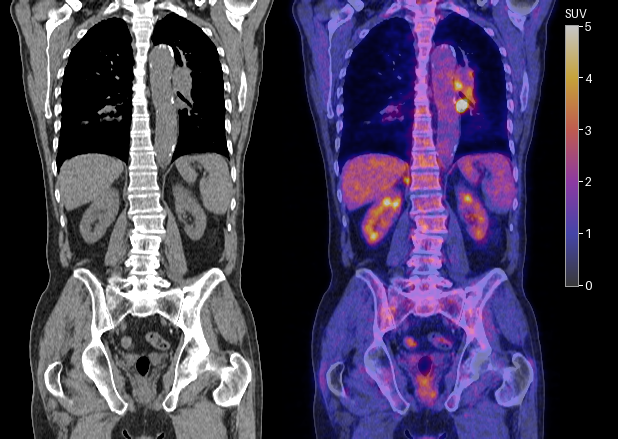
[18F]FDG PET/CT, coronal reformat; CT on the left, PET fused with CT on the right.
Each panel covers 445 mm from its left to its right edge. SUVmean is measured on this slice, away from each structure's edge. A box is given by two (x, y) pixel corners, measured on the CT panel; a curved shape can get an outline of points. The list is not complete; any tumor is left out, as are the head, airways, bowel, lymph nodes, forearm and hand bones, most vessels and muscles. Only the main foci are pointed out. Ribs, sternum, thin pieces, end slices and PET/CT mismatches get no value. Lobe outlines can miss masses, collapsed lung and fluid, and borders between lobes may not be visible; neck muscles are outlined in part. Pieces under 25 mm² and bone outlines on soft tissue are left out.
The plane lies in the back part of the trunk.
[{"structure": "left kidney", "location": "(173, 186)-(206, 239)", "uptake": "mean SUV 2.5"}, {"structure": "right kidney", "location": "(79, 188)-(117, 243)", "uptake": "mean SUV 3.1"}, {"structure": "liver", "location": "(59, 154)-(122, 209)", "uptake": "mean SUV 2.5"}, {"structure": "lower lobe of the left lung", "location": "(172, 99)-(227, 160)", "uptake": "mean SUV 0.8"}, {"structure": "lower lobe of the right lung", "location": "(57, 79)-(131, 168) and (109, 113)-(112, 115)", "uptake": "mean SUV 0.6"}, {"structure": "upper lobe of the left lung", "location": "(152, 13)-(223, 104)", "uptake": "mean SUV 0.5"}, {"structure": "upper lobe of the right lung", "location": "(61, 19)-(133, 97)", "uptake": "mean SUV 0.6"}, {"structure": "spleen", "location": "(176, 154)-(231, 213)", "uptake": "mean SUV 1.9"}, {"structure": "aorta", "location": "(149, 47)-(176, 166)", "uptake": "mean SUV 1.8"}, {"structure": "pulmonary artery", "location": "(173, 71)-(190, 95)", "uptake": "mean SUV 2.2"}, {"structure": "right gluteus maximus", "location": "(55, 413)-(66, 429) and (41, 336)-(48, 350) and (51, 401)-(53, 404)"}, {"structure": "left gluteus medius", "location": "(210, 281)-(243, 348)", "uptake": "mean SUV 1.0"}, {"structure": "right gluteus medius", "location": "(46, 276)-(87, 354)", "uptake": "mean SUV 1.0"}, {"structure": "left gluteus minimus", "location": "(200, 308)-(221, 352)", "uptake": "mean SUV 1.4"}, {"structure": "left psoas muscle", "location": "(165, 210)-(184, 277)", "uptake": "mean SUV 1.0"}, {"structure": "left iliopsoas muscle", "location": "(184, 278)-(192, 284)"}, {"structure": "right psoas muscle", "location": "(106, 206)-(127, 265)", "uptake": "mean SUV 0.9"}, {"structure": "left iliac bone, acetabulum and ischium", "location": "outline (210, 268) (221, 270) (223, 279) (219, 280) (207, 293) (198, 310) (198, 322) (206, 343) (207, 352) (197, 364) (198, 370) (195, 378) (180, 388) (175, 408) (170, 412) (166, 412) (163, 408) (163, 400) (172, 389) (177, 358) (184, 342) (184, 332) (177, 325) (182, 300) (189, 294) (187, 290) (183, 292) (183, 287) (192, 285)", "uptake": "mean SUV 1.4"}, {"structure": "right iliac bone, acetabulum and ischium", "location": "outline (76, 268) (89, 270) (103, 289) (105, 310) (111, 327) (102, 331) (98, 339) (103, 345) (104, 352) (108, 358) (115, 391) (120, 399) (126, 403) (122, 414) (111, 410) (104, 396) (99, 393) (94, 381) (84, 369) (82, 356) (93, 339) (91, 331) (93, 316) (92, 296) (84, 281) (73, 275)", "uptake": "mean SUV 1.4"}, {"structure": "sacrum", "location": "(106, 285)-(182, 327)", "uptake": "mean SUV 1.8"}, {"structure": "left clavicle", "location": "(195, 0)-(204, 5)"}, {"structure": "right clavicle", "location": "(65, 0)-(80, 10)", "uptake": "mean SUV 0.9"}, {"structure": "left femur", "location": "(193, 353)-(250, 406)", "uptake": "mean SUV 0.8"}, {"structure": "right femur", "location": "(45, 362)-(63, 397)", "uptake": "mean SUV 0.5"}, {"structure": "left humerus", "location": "(224, 0)-(256, 16)", "uptake": "mean SUV 0.5"}, {"structure": "left scapula", "location": "(238, 71)-(245, 110) and (226, 9)-(242, 31) and (209, 0)-(215, 5)", "uptake": "mean SUV 1.2"}, {"structure": "right scapula", "location": "outline (63, 4) (68, 4) (71, 9) (70, 14) (67, 20) (60, 22) (52, 30) (48, 38) (48, 108) (50, 115) (46, 117) (45, 101) (48, 87) (46, 21) (49, 9) (58, 9)", "uptake": "mean SUV 1.2"}, {"structure": "vertebrae (parts of 18 levels)", "location": "(125, 0)-(129, 1) and (116, 0)-(155, 16) and (132, 17)-(152, 31) and (134, 32)-(150, 46) and (135, 45)-(148, 57) and (134, 58)-(145, 72) and (134, 73)-(143, 87) and (132, 88)-(145, 100) and (132, 101)-(147, 115) and (130, 118)-(150, 132) and (130, 133)-(152, 149) and (129, 152)-(155, 168) and (128, 173)-(158, 190) and (128, 193)-(162, 213) and (132, 214)-(164, 232) and (130, 233)-(159, 254) and (124, 255)-(159, 273) and (109, 276)-(169, 292)", "uptake": "mean SUV 2.2"}, {"structure": "right ribs", "location": "(105, 4)-(117, 12) and (124, 17)-(129, 20) and (77, 30)-(86, 37) and (63, 49)-(70, 57) and (57, 69)-(63, 78) and (55, 88)-(60, 97) and (55, 105)-(60, 115) and (55, 122)-(59, 132) and (54, 137)-(58, 151) and (52, 161)-(56, 173) and (55, 189)-(58, 200) and (60, 216)-(63, 224)"}, {"structure": "left ribs", "location": "(159, 4)-(185, 16) and (202, 28)-(211, 35) and (217, 47)-(223, 55) and (222, 64)-(227, 74) and (224, 83)-(229, 91) and (224, 99)-(230, 112) and (224, 120)-(229, 132) and (226, 141)-(231, 153) and (231, 167)-(235, 179) and (231, 197)-(234, 207) and (228, 223)-(229, 230)"}]
Increased uptake in or close to the left kidney lies at (183, 195)-(187, 200); SUV up to 4.7 here. On PET there is increased uptake at (88, 233)-(93, 239), (101, 199)-(108, 205) and (110, 201)-(115, 207), in or next to the right kidney (highest among them: peak above the display maximum of SUV 5).
A focus of increased uptake lies in the chest, left of the midline, next to the aorta, at (174, 98)-(187, 112); peak above the display maximum of SUV 5. Focal uptake in the chest, left of the midline, next to the pulmonary artery and the aorta, at (173, 83)-(179, 89): peak above the display maximum of SUV 5.
There is increased uptake at (123, 178)-(126, 181) (SUV up to 4.7 here).